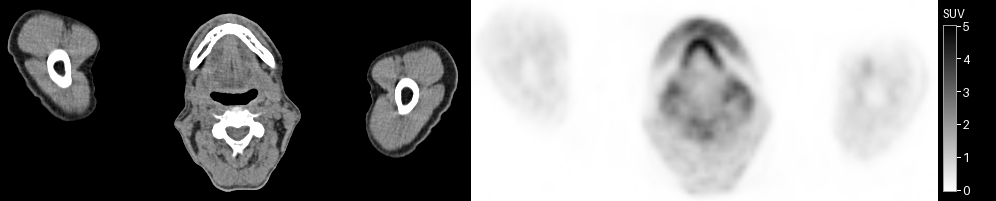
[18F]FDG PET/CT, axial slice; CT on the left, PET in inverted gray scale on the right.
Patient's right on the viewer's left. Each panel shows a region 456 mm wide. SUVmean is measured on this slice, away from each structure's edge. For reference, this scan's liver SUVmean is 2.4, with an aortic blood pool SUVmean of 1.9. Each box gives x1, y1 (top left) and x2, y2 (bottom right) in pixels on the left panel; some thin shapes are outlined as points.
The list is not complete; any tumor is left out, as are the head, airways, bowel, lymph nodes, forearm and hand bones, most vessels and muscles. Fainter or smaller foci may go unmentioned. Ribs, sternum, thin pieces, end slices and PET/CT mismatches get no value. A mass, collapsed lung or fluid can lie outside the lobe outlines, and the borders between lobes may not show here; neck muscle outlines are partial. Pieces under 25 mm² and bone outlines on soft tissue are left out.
Level of the upper cervical spine.
[{"structure": "left humerus", "location": "x1=395 y1=78 x2=418 y2=114", "uptake": "SUVmean 0.4"}, {"structure": "right humerus", "location": "x1=47 y1=49 x2=70 y2=87", "uptake": "SUVmean 0.4"}, {"structure": "cervical vertebra", "location": "x1=213 y1=111 x2=263 y2=155", "uptake": "SUVmean 2.2"}]
A focus of increased uptake lies at the level of the upper neck, over 4 cm in front of the spine, near the midline, at x1=215 y1=26 x2=247 y2=62; peak SUV 4.9 in this picture. There is a focus of increased uptake at the level of the upper neck, over 4 cm in front of the spine (peak SUV 3.6 in this picture), at x1=218 y1=22 x2=229 y2=30.